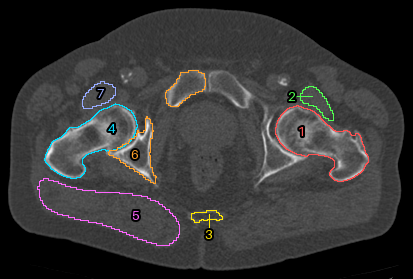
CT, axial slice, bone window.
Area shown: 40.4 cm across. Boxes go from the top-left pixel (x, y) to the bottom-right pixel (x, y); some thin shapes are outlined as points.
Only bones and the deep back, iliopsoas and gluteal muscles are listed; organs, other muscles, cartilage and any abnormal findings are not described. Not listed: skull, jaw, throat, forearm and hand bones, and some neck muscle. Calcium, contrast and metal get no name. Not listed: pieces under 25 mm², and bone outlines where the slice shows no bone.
Pelvis.
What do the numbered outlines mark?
1: left femur
2: left iliopsoas muscle
3: coccyx or lowest sacrum
4: right femur
5: right gluteus maximus
6: right pelvic bone
7: right iliopsoas muscle
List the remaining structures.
Left pelvic bone around the acetabulum: outline (262, 104) (270, 107) (270, 134) (274, 138) (278, 136) (286, 146) (306, 157) (256, 185) (256, 176) (263, 163) (260, 126) (265, 110)
Left pubis: (208, 70) to (253, 108)
Left gluteus maximus: (225, 178) to (378, 248)